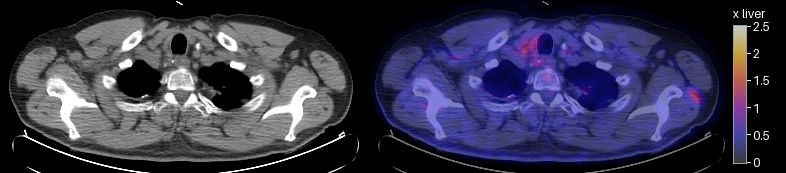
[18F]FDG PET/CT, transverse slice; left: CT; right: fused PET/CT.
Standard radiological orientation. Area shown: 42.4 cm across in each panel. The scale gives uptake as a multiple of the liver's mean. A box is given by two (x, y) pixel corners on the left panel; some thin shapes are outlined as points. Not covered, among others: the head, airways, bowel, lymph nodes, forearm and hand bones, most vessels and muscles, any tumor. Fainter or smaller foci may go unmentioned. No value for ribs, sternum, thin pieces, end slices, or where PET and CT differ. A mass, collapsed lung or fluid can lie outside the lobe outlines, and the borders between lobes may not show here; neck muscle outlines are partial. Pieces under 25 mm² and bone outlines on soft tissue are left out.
Lower neck and top of the chest.
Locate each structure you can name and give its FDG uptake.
Left upper lobe (199, 63)-(251, 109): mean uptake 0.4 times the liver's. Right upper lobe, (119, 61)-(159, 99), mean uptake 0.4 times the liver's. Left thyroid lobe at (179, 29)-(196, 44). The right thyroid lobe is at (165, 29)-(178, 43). Left deep back muscles (184, 108)-(209, 131): mean uptake 0.4 times the liver's. Right deep back muscles (150, 105)-(174, 129): mean uptake 0.4 times the liver's. The left clavicle is at (218, 33)-(237, 51). The right clavicle is at (122, 31)-(141, 51). The left scapula is at outline (303, 85) (311, 86) (316, 93) (302, 102) (302, 117) (294, 129) (293, 139) (289, 140) (286, 137) (292, 116) (287, 112) (265, 115) (271, 109) (286, 104), mean uptake 0.5 times the liver's. Right scapula, outline (55, 76) (63, 79) (87, 103) (94, 105) (75, 107) (70, 112) (69, 117) (77, 137) (70, 136) (60, 116) (62, 101) (47, 92) (47, 82), mean uptake 0.5 times the liver's. Vertebrae (parts of two levels), (168, 69)-(193, 90) and (166, 93)-(174, 102) and (186, 94)-(208, 115) and (154, 102)-(165, 110), mean uptake 0.6 times the liver's. The right ribs are at (119, 60)-(131, 68) and (103, 76)-(115, 88) and (161, 76)-(167, 83) and (119, 101)-(152, 110). The left ribs are at (230, 62)-(244, 69) and (250, 76)-(262, 86) and (198, 94)-(221, 112) and (244, 95)-(262, 110).